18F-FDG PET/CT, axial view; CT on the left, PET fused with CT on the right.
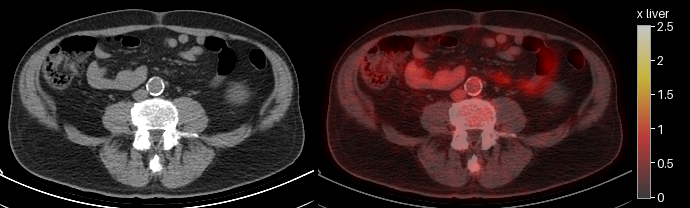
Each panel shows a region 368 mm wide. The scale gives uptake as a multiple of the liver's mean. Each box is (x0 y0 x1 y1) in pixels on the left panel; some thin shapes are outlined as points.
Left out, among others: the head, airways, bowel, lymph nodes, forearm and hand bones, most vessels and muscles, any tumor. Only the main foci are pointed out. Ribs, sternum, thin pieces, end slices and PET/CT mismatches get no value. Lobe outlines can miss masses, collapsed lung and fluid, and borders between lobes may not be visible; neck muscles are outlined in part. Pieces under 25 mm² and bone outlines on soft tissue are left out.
Abdominal level.
On this slice:
- Aorta: (147 77 163 94); mean uptake 0.7 times the liver's
- Inferior vena cava: (133 88 147 100)
- Left deep back muscles: (164 142 212 185); mean uptake 0.3 times the liver's
- Right deep back muscles: (100 146 149 184); mean uptake 0.3 times the liver's
- Left psoas: (176 98 205 131); mean uptake 0.2 times the liver's
- Right psoas: (105 102 130 132); mean uptake 0.3 times the liver's
- Vertebrae (parts of two levels): (132 99 197 147) and (139 140 149 148) and (164 141 172 149) and (150 162 160 170)